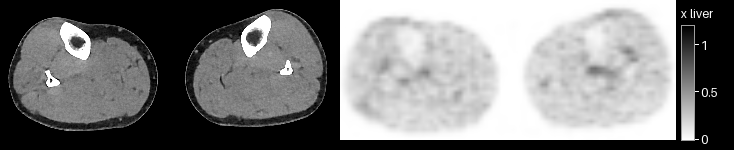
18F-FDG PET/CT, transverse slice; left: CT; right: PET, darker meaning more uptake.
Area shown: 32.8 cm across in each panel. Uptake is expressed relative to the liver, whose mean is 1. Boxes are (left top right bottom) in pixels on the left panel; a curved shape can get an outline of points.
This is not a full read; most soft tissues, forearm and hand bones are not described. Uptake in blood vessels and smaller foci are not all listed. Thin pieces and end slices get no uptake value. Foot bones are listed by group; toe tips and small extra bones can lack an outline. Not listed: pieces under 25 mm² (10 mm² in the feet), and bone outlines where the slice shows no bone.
Lower legs.
Left fibula: (280 60 292 75). Right fibula at (45 70 58 87). Left tibia (242 14 272 56): about 0.1 x liver. The right tibia is at (61 22 90 59), about 0.1 x liver.